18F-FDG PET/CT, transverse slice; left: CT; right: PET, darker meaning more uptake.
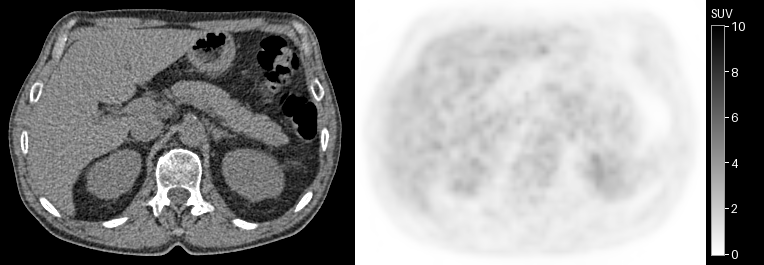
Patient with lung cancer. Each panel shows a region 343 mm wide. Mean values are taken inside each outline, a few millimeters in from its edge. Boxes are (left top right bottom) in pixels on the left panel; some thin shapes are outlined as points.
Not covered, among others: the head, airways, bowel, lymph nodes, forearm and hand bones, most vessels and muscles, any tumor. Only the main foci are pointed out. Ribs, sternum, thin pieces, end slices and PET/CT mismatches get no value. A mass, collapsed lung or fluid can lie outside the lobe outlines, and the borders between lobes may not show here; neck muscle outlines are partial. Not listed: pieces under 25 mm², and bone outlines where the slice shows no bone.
The slice passes through the abdomen.
Outlined structures:
Left adrenal gland: (211 126 235 141)
Right adrenal gland: (127 139 138 142)
Left kidney: (222 148 283 201); SUVmean 2.3
Right kidney: (85 149 141 198); SUVmean 2.1
Liver: (30 26 201 215); SUVmean 2.0
Pancreas: outline 180,80 218,86 248,111 269,117 280,126 287,141 267,144 243,131 234,130 206,105 176,98 171,93 171,86; SUVmean 1.8
Stomach: (188 32 235 75); SUVmean 1.3
Aorta: (179 119 204 145); SUVmean 2.1
Inferior vena cava: (131 117 163 141); SUVmean 1.9
Portal and splenic vein: (117 97 156 113) and (191 103 213 115); SUVmean 1.2
Left deep back muscles: (185 214 246 244); SUVmean 0.8
Right deep back muscles: (102 213 172 244); SUVmean 0.7
Right psoas: (145 182 150 190)
Vertebra: (144 149 213 215); SUVmean 1.9
Right ribs: (31 83 42 101) and (22 131 27 151) and (40 197 58 215) and (104 219 126 227)
Left ribs: (311 81 323 99) and (322 128 327 150) and (296 192 312 210) and (234 220 256 228)